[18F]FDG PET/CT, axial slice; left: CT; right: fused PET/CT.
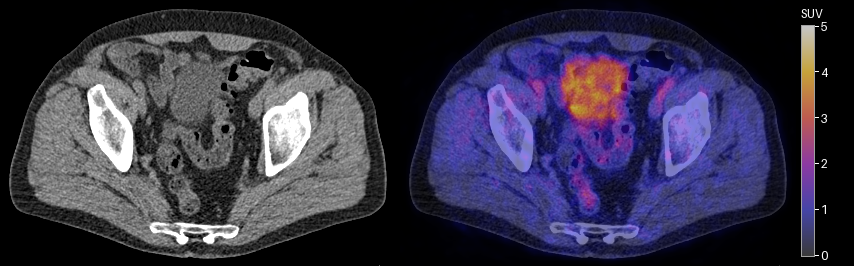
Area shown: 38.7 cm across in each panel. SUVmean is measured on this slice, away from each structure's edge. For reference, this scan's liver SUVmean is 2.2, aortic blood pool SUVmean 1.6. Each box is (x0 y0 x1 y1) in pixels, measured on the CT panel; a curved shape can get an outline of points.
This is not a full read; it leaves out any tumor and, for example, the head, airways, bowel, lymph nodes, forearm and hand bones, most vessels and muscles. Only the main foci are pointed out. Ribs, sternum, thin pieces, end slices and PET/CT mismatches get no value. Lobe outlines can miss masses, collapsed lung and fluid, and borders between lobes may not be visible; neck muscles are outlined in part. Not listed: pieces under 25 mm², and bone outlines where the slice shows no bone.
Pelvic level.
Urinary bladder, (170 63 219 123), peak SUV 4.2 in this picture. The left external iliac or femoral artery is at (261 78 276 96). Right external iliac artery at (132 80 143 93). The left external iliac or femoral vein is at (249 91 263 117). The right iliac vein is at (138 94 146 114). The left gluteus maximus is at (243 168 363 239), SUVmean about 0.6. The right gluteus maximus is at outline 35,168 82,178 119,195 145,215 151,236 143,239 99,214 43,199 33,185, SUVmean about 0.6. The left gluteus medius is at (301 101 363 176), SUVmean about 0.8. Right gluteus medius (33 101 86 174): SUVmean about 0.9. Left gluteus minimus outline 327,98 336,104 333,133 311,162 295,167 317,128: SUVmean about 0.8. The right gluteus minimus is at outline 67,92 75,92 79,97 86,130 106,160 87,153 73,136 64,111, SUVmean about 1.0. Left iliopsoas (266 72 325 103): SUVmean about 1.0. Right iliopsoas (78 69 137 117): SUVmean about 1.1. The left ilium and acetabulum are at (263 92 309 176), SUVmean about 1.1. Right ilium (87 84 132 171): SUVmean about 1.1. Sacrum, (150 223 237 243), SUVmean about 0.8.
On PET there is increased uptake at (171 107 177 111), in or next to the urinary bladder (peak SUV 4.2 in this picture).